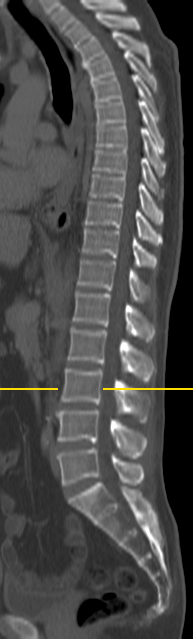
The yellow line on this side view shows where the following axial slice lies.
The slice is at L3.
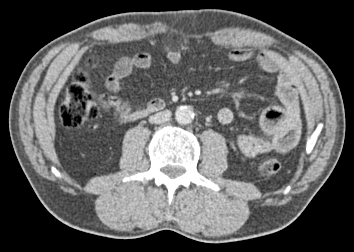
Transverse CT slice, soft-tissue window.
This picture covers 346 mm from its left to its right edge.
Body composition at L3:
Skeletal muscle: 183 cm², mean density 36 HU
Subcutaneous fat: 102 cm², mean density -87 HU
Visceral fat: 177 cm²